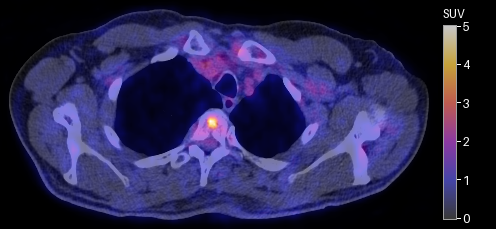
18F-FDG PET/CT, transverse slice; PET fused with CT.
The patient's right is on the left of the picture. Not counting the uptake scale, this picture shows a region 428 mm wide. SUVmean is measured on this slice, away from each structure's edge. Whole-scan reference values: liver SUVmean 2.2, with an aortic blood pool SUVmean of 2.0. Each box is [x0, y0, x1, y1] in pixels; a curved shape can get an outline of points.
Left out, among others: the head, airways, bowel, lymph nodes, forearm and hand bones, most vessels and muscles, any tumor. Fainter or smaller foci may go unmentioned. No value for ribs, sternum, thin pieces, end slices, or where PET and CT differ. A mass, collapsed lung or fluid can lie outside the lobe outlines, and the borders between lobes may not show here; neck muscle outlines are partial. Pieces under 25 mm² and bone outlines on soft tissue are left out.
Thoracic level.
Upper lobe of the left lung [230, 76, 302, 156]: mean SUV 0.4, well below the liver. The upper lobe of the right lung is at [117, 57, 220, 153], mean SUV 0.4, well below the liver. Left paraspinal muscles [210, 159, 245, 184]: mean SUV 0.8. Right paraspinal muscles, [167, 161, 199, 189], mean SUV 0.8. The left clavicle is at [239, 41, 276, 63], mean SUV 1.4. Right clavicle [182, 31, 208, 54]: mean SUV 1.0. The left humerus is at [371, 107, 387, 127]. The left scapula is at outline 362,111 370,113 380,127 376,138 361,145 367,159 369,179 364,183 353,183 353,165 346,153 312,166 348,134, mean SUV 1.0. Right scapula outline 66,103 76,107 82,139 129,181 127,187 105,162 86,153 77,160 76,182 71,183 65,178 71,166 68,132 54,119 53,112: mean SUV 1.0. The vertebrae (parts of three levels) are at [216, 110, 224, 115] and [193, 113, 226, 145] and [188, 146, 200, 154] and outline 221,147 241,153 241,157 222,155 210,166 206,183 201,185 201,164 193,153 203,152 204,156 210,156 and [172, 153, 189, 166], mean SUV 2.1. Right ribs: [150, 50, 176, 63] and [109, 79, 120, 100] and [106, 127, 119, 147] and outline 182,145 184,145 183,148 166,163 152,164 151,166 138,166 137,164 147,157 166,153. Left ribs: [283, 79, 300, 100] and [301, 124, 316, 143] and outline 231,127 236,141 250,154 286,164 279,169 264,169 258,166 241,148 229,142 228,131.